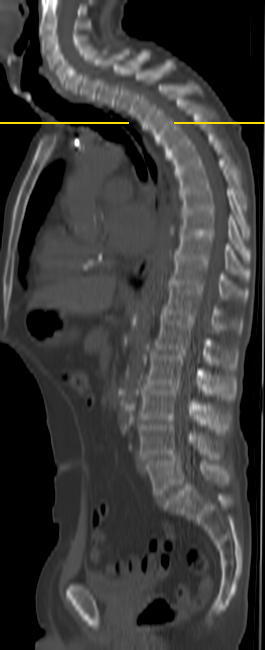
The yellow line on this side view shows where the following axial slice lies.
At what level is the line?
The slice is at T4.
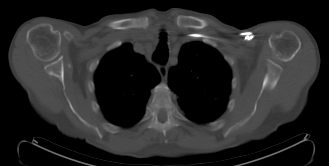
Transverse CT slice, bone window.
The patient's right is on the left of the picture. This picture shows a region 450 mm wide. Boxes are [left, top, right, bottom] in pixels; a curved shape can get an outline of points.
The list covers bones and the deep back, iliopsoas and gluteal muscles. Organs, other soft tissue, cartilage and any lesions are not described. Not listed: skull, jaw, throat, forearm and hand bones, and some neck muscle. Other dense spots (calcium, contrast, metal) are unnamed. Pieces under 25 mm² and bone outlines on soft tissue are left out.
On this slice:
- Part of T3: [156, 83, 166, 88]
- T4: [150, 89, 173, 109]
- Part of T5: outline 154,110 156,118 161,124 167,120 168,110 172,117 181,124 168,127 164,134 154,127 146,127 141,130 140,128 152,118
- Left rib 1: [202, 36, 215, 46]
- Left rib 2: [225, 57, 232, 65]
- Left rib 3: [232, 79, 235, 88]
- Left rib 4: [228, 100, 234, 111]
- Left rib 5: [210, 121, 222, 130] and [173, 108, 185, 119]
- Right rib 1: [108, 41, 120, 49]
- Right rib 2: [90, 61, 97, 71]
- Right rib 3: [89, 82, 93, 91]
- Right rib 4: [92, 102, 98, 112]
- Right rib 5: [104, 124, 118, 132] and [144, 107, 152, 119]
- Left clavicle: [177, 16, 207, 28]
- Right clavicle: [108, 18, 147, 28]
- Left humerus: [269, 30, 300, 63]
- Right humerus: [27, 24, 61, 62]
- Left scapula: outline 267,59 278,63 282,69 275,85 271,89 264,89 257,101 254,114 242,125 225,135 230,127 253,110 262,88
- Right scapula: outline 61,55 64,65 63,83 65,93 78,114 95,125 101,136 94,129 88,128 74,114 65,95 61,81 57,77 49,74 45,69 47,63 and [63, 32, 72, 39]
- Left paraspinal muscles: [168, 127, 188, 142]
- Right paraspinal muscles: [139, 129, 161, 142]